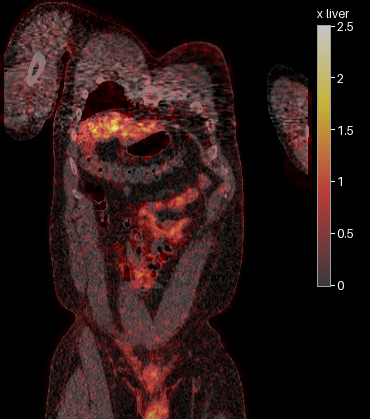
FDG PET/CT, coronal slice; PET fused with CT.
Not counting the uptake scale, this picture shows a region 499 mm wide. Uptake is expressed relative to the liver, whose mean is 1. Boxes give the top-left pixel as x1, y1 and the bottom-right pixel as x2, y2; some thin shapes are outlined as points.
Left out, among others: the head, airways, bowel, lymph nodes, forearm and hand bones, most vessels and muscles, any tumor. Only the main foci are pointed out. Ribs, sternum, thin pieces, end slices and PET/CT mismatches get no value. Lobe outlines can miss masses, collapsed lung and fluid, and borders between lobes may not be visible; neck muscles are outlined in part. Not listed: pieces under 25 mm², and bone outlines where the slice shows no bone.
The plane lies in the front part of the trunk.
[{"structure": "gallbladder", "location": "x1=79 y1=142 x2=94 y2=154", "uptake": "about 0.7 x liver"}, {"structure": "liver", "location": "x1=77 y1=113 x2=163 y2=147", "uptake": "mean uptake on this slice 1.0 times the whole liver's mean"}, {"structure": "middle lobe of the right lung", "location": "x1=81 y1=82 x2=131 y2=119", "uptake": "about 0.2 x liver"}, {"structure": "stomach with its contents", "location": "x1=124 y1=130 x2=171 y2=157", "uptake": "about 0.1 x liver"}, {"structure": "right humerus", "location": "x1=27 y1=51 x2=44 y2=85", "uptake": "about 0.2 x liver"}, {"structure": "sternum", "location": "x1=141 y1=84 x2=159 y2=104"}, {"structure": "right ribs", "location": "x1=96 y1=78 x2=104 y2=83 and x1=82 y1=91 x2=87 y2=99 and x1=76 y1=108 x2=81 y2=118 and x1=71 y1=132 x2=75 y2=140 and x1=70 y1=158 x2=76 y2=173"}, {"structure": "left ribs", "location": "x1=197 y1=103 x2=201 y2=109 and x1=206 y1=119 x2=212 y2=129"}]